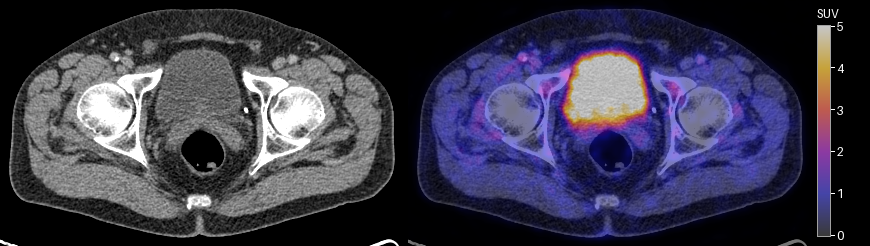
FDG PET/CT, transverse slice; CT on the left, PET fused with CT on the right.
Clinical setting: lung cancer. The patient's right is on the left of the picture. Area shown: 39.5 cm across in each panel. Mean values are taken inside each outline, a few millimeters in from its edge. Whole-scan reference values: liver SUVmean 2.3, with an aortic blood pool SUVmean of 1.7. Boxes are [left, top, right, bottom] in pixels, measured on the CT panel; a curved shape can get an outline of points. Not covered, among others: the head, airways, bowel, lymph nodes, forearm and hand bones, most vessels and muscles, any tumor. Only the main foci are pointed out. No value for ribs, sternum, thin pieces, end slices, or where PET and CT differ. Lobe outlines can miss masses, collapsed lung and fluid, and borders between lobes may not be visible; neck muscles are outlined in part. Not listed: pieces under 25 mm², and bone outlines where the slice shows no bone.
Pelvic level.
Urinary bladder, [158, 50, 240, 118], peak over SUV 5, where the scale ends. Left femoral artery at [288, 54, 296, 64]. Right femoral artery: [110, 52, 119, 60]. Left femoral vein at [273, 57, 286, 70]. The right femoral vein is at [120, 57, 133, 67]. Left gluteus maximus, [222, 161, 366, 214], SUVmean about 0.7. Right gluteus maximus, [37, 161, 176, 217], SUVmean about 0.7. Left gluteus medius at [331, 145, 359, 164]. Right gluteus medius [26, 111, 65, 159]: SUVmean about 0.9. The left gluteus minimus is at [322, 112, 344, 145]. Right gluteus minimus: outline 54,108 56,109 56,119 61,127 71,137 85,145 63,144 57,139 54,134. The left iliopsoas is at [285, 60, 330, 82], SUVmean about 0.8. The right iliopsoas is at [76, 55, 112, 76], SUVmean about 1.0. The left hip bone around the acetabulum is at outline 243,71 286,81 286,90 270,98 267,110 272,109 276,124 284,131 297,138 307,138 303,147 273,157 253,173 254,161 262,150 262,114 259,97 243,82, SUVmean about 0.9. Right hip bone around the acetabulum outline 160,68 161,77 146,92 139,108 138,140 146,158 146,164 142,164 127,154 100,144 97,137 122,125 130,107 128,101 133,100 127,91 125,96 114,85 119,85 119,78: SUVmean about 0.9. Coccyx or lowest sacrum at [188, 195, 210, 207]. The left femur is at [270, 86, 325, 139], SUVmean about 0.4. Right femur, [76, 82, 131, 136], SUVmean about 0.5.